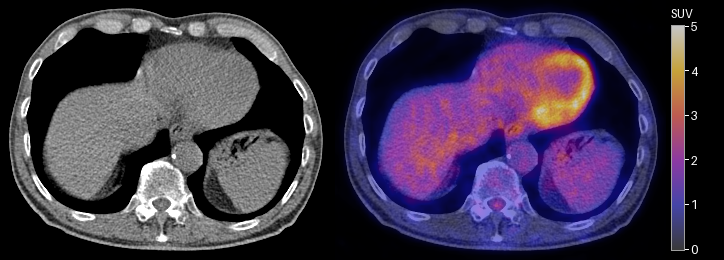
18F-FDG PET/CT, axial slice; CT on the left, PET fused with CT on the right.
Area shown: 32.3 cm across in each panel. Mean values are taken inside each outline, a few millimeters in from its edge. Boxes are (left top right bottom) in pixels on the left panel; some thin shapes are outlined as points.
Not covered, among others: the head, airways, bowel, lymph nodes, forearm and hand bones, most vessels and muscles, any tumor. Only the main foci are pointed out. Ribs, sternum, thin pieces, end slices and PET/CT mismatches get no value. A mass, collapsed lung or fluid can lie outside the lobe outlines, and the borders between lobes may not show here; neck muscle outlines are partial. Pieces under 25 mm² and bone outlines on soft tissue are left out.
Level of the lung bases and upper abdomen.
Anatomy and uptake:
- Liver: (45 84 162 197); mean SUV 2.2
- Lower lobe of the left lung: outline 277,81 290,81 301,98 304,135 299,163 289,186 275,205 250,219 225,220 208,216 197,206 188,185 188,178 203,165 203,152 197,142 200,135 241,121 256,105 263,90; mean SUV 0.3, well below the liver
- Lower lobe of the right lung: outline 68,49 112,50 124,56 136,69 127,80 71,89 56,103 41,144 41,168 49,186 68,200 83,203 104,200 122,185 128,158 152,144 160,132 167,136 169,152 142,164 135,191 118,211 80,211 65,205 43,185 34,166 28,126 34,78 49,56; mean SUV 0.3, well below the liver
- Middle lobe of the right lung: (60 29 145 68); mean SUV 0.2, well below the liver
- Upper lobe of the left lung: outline 233,38 249,41 289,80 277,80 263,89 256,64 237,49
- Spleen: (217 143 284 209); mean SUV 1.8, below the liver
- Stomach with its contents: (213 141 258 169); mean SUV 2.2, similar to the liver
- Heart muscle: outline 231,55 242,56 258,70 261,81 258,97 249,112 236,122 221,128 203,128 191,119 191,103 211,70; SUV up to 4.8 here
- Left ventricle: (216 63 253 112); mean SUV 2.7, above the liver
- Right ventricle: (151 44 232 100); mean SUV 2.3, similar to the liver
- Aorta: (173 141 202 172); mean SUV 1.6, below the liver
- IVC: (126 115 153 142); mean SUV 2.3, similar to the liver
- Left paraspinal muscles: (168 218 222 240); mean SUV 0.7
- Right paraspinal muscles: (99 217 155 239); mean SUV 0.6
- Vertebrae (parts of two levels): (136 161 187 223) and (157 230 165 240); mean SUV 1.2
- Right ribs: (29 60 41 79) and (22 98 30 115) and (25 133 30 155) and (34 176 50 200) and (126 195 137 210) and (73 212 95 220)
- Left ribs: (294 81 306 100) and (303 115 312 132) and (302 147 307 165) and (282 181 296 203) and (186 195 198 214) and (230 220 256 229)